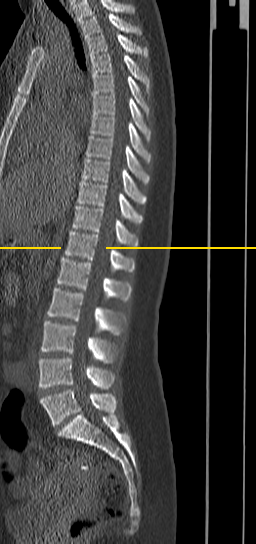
Sagittal CT along the spine; the yellow line, broken over the vertebra, marks the level of the next picture.
The line runs through the body of T12.
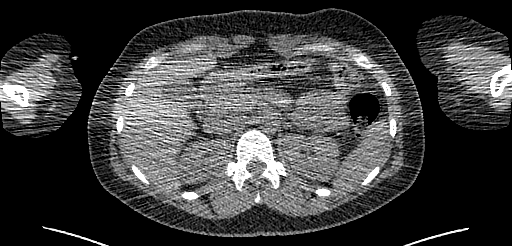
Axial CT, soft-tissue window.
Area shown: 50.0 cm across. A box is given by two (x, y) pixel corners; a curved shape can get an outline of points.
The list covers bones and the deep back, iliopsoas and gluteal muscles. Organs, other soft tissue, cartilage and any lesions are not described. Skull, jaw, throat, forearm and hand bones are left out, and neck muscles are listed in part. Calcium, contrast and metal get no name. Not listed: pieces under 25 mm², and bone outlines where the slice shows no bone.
[{"structure": "T12 vertebra", "location": "(234, 130)-(277, 189)"}, {"structure": "left 7th rib", "location": "(357, 56)-(371, 67)"}, {"structure": "left 8th rib", "location": "(383, 82)-(390, 95)"}, {"structure": "left 9th rib", "location": "(391, 121)-(394, 137)"}, {"structure": "left 10th rib", "location": "(361, 167)-(377, 184)"}, {"structure": "left 11th rib", "location": "(315, 190)-(328, 195)"}, {"structure": "left 12th rib", "location": "(276, 162)-(285, 174)"}, {"structure": "right 7th rib", "location": "(144, 58)-(156, 67)"}, {"structure": "right 8th rib", "location": "(124, 85)-(133, 95)"}, {"structure": "right 9th rib", "location": "(117, 118)-(122, 132)"}, {"structure": "right 10th rib", "location": "(134, 167)-(148, 183)"}, {"structure": "right 11th rib", "location": "(183, 193)-(197, 198)"}, {"structure": "right 12th rib", "location": "(227, 162)-(234, 175)"}, {"structure": "left humerus", "location": "(490, 65)-(511, 97)"}, {"structure": "right humerus", "location": "(2, 84)-(28, 106)"}, {"structure": "left deep back muscles", "location": "(264, 182)-(319, 214)"}, {"structure": "right deep back muscles", "location": "(194, 182)-(253, 215)"}]